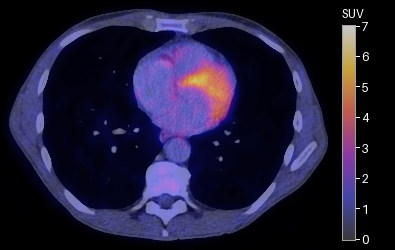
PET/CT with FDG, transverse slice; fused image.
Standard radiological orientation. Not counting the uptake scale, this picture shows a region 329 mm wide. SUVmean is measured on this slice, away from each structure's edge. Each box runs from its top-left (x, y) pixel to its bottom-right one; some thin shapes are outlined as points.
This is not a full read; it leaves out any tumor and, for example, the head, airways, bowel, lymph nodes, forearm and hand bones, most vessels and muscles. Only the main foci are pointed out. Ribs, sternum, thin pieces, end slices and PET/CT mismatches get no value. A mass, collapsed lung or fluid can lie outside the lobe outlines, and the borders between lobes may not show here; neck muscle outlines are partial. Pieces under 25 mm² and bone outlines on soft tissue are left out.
Thoracic level.
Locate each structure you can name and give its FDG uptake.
The left lower lobe is at (189, 92) to (294, 208), SUVmean about 0.3. The right lower lobe is at (44, 87) to (161, 208), SUVmean about 0.4. The right middle lobe is at (44, 27) to (172, 108), SUVmean about 0.2. The left upper lobe is at (193, 29) to (294, 108), SUVmean about 0.2. The myocardium is at outline (215, 61) (231, 64) (238, 75) (234, 103) (228, 113) (217, 120) (210, 117) (226, 99) (229, 80) (225, 74) (218, 73) (203, 82) (186, 82) (179, 86) (187, 75), SUVmean about 4.0. The left atrium is at (156, 98) to (209, 133), SUVmean about 1.7. The right atrium is at (130, 55) to (174, 113), SUVmean about 1.5. Left ventricle, (179, 74) to (228, 116), SUVmean about 3.5. Right ventricle, (159, 41) to (217, 82), SUVmean about 1.9. Aorta (166, 138) to (191, 162): SUVmean about 1.4. Left deep back muscles (170, 215) to (223, 234): SUVmean about 0.8. Right deep back muscles (113, 215) to (160, 236): SUVmean about 0.8. The left scapula is at (292, 143) to (315, 169). Sternum at (154, 19) to (188, 31). The vertebrae (parts of two levels) are at (146, 163) to (189, 197) and (175, 201) to (183, 207) and (147, 203) to (157, 207) and (146, 206) to (186, 222), SUVmean about 1.8. The right ribs are at (61, 31) to (86, 46) and (38, 72) to (48, 94) and (36, 114) to (43, 133) and (42, 147) to (51, 171) and (65, 191) to (94, 213) and (131, 192) to (148, 210). Left ribs: (261, 37) to (283, 53) and (293, 72) to (300, 91) and (293, 112) to (300, 131) and (284, 144) to (292, 165) and (244, 184) to (274, 213) and (183, 192) to (197, 208).